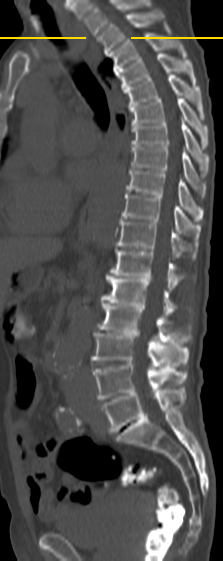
The yellow line on this side view shows where the following axial slice lies.
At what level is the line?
The slice is at T2.
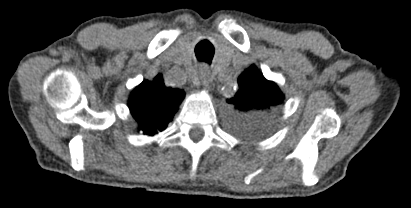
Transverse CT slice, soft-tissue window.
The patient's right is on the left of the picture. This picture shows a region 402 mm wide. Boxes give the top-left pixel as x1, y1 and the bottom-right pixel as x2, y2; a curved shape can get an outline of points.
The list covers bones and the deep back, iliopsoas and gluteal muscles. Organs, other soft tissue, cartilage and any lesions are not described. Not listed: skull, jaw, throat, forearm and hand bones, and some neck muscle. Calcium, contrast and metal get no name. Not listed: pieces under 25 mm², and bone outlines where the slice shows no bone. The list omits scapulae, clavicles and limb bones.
The T2 vertebra is at x1=179 y1=93 x2=215 y2=123. Part of T3: outline 182,124 189,126 188,137 193,143 204,139 209,126 229,149 210,145 200,153 193,168 192,153 185,146 161,146 162,141 181,131. Left 1st rib: x1=262 y1=66 x2=283 y2=85. Left 2nd rib: x1=284 y1=99 x2=297 y2=117. Left 3rd rib: x1=259 y1=129 x2=286 y2=148 and x1=217 y1=126 x2=236 y2=144. Right 1st rib: x1=127 y1=76 x2=141 y2=88. Right 2nd rib at x1=116 y1=104 x2=129 y2=118. The right 3rd rib is at outline 177,118 179,122 175,130 158,142 153,140 151,143 142,143 141,145 130,142 129,136 154,136 162,133. Left deep back muscles: x1=201 y1=147 x2=231 y2=174. The right deep back muscles are at x1=156 y1=146 x2=189 y2=174.